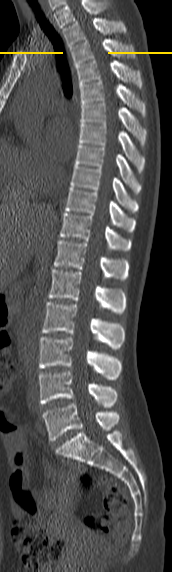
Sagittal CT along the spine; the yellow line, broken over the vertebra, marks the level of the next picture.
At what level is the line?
The slice is at T3.
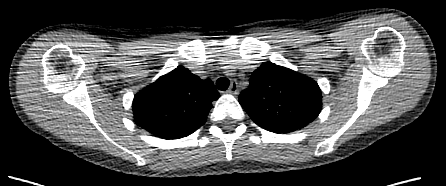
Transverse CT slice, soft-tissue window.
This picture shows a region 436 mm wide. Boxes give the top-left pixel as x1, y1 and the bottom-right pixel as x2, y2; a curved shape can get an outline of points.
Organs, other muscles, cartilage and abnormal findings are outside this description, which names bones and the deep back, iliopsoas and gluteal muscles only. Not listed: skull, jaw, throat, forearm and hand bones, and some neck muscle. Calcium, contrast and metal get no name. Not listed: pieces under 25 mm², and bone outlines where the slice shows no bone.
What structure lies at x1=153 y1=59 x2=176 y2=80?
Right 1st rib.
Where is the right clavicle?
At x1=175 y1=39 x2=207 y2=62.
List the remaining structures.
Right 4th rib: x1=140 y1=130 x2=199 y2=149
Left clavicle: x1=238 y1=37 x2=272 y2=59
Left deep back muscles: x1=234 y1=138 x2=262 y2=158
Right 3rd rib: x1=123 y1=118 x2=132 y2=130
Right 2nd rib: x1=123 y1=91 x2=132 y2=107
Left scapula: outline 366,66 387,78 386,83 373,92 367,108 331,149 317,153 318,144 337,131 356,109 358,85
T3 vertebra: x1=211 y1=94 x2=244 y2=120 and x1=211 y1=130 x2=244 y2=160
Left 1st rib: x1=270 y1=53 x2=296 y2=69
Part of T4: x1=199 y1=136 x2=209 y2=146 and x1=250 y1=135 x2=259 y2=143 and x1=236 y1=124 x2=246 y2=130 and x1=210 y1=125 x2=221 y2=130
Left 4th rib: x1=258 y1=128 x2=306 y2=143
Right humerus: x1=42 y1=44 x2=84 y2=93
Right deep back muscles: x1=196 y1=139 x2=224 y2=160
Left humerus: x1=361 y1=26 x2=405 y2=77
Sternum: x1=205 y1=36 x2=239 y2=48
Left 2nd rib: x1=317 y1=78 x2=329 y2=92
Left 3rd rib: x1=320 y1=107 x2=329 y2=121
Right scapula: outline 79,81 85,83 100,128 119,146 140,156 143,163 139,164 130,153 106,138 77,107 64,99 63,94